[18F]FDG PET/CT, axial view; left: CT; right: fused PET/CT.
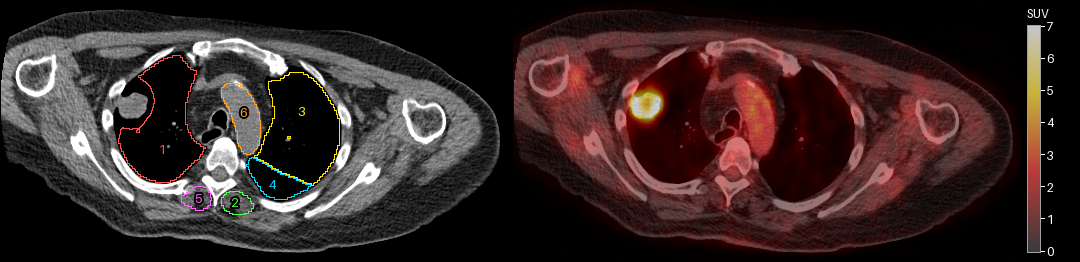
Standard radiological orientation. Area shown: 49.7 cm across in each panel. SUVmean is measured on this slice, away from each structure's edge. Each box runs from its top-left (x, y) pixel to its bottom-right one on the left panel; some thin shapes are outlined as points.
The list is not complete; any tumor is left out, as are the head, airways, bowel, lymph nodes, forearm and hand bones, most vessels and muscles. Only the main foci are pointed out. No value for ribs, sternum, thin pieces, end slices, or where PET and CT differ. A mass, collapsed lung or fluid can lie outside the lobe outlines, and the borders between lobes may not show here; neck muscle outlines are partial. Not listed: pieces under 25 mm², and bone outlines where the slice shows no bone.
The slice passes through the chest.
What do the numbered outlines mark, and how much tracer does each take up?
1: right upper lobe, SUVmean 0.7
2: left deep back muscles, SUVmean 0.7
3: left upper lobe, SUVmean 0.6
4: left lower lobe, SUVmean 0.5
5: right deep back muscles, SUVmean 0.9
6: aorta, SUVmean 2.7
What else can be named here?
Left humerus: (402, 98) to (445, 143); SUVmean 1.1
Right humerus: (16, 55) to (56, 96); SUVmean 1.1
Left scapula: outline (370, 162) (379, 168) (370, 183) (359, 184) (326, 209) (306, 215) (308, 211) (327, 204) (346, 190); SUVmean 1.3
Right scapula: outline (79, 130) (85, 136) (100, 167) (121, 189) (132, 196) (131, 199) (117, 190) (89, 157) (76, 152) (71, 137); SUVmean 1.5
Sternum: (209, 38) to (266, 59)
Vertebrae (parts of three levels): (217, 138) to (233, 145) and (206, 143) to (237, 174) and (203, 177) to (236, 203) and (184, 186) to (191, 193); SUVmean 1.8
Right ribs: (143, 49) to (171, 68) and (109, 80) to (125, 97) and (103, 110) to (113, 131) and outline (112, 150) (116, 150) (128, 168) (147, 183) (188, 181) (181, 193) (143, 190) (121, 173)
Left ribs: (301, 63) to (323, 85) and (338, 104) to (350, 126) and (337, 144) to (348, 171) and outline (312, 194) (316, 194) (316, 196) (293, 210) (275, 210) (260, 201) (290, 203) (302, 200)
A focus of increased uptake lies in the right lung field, in or next to the right upper lobe, at (116, 89) to (150, 121); peak above SUV 7, the top of the scale.